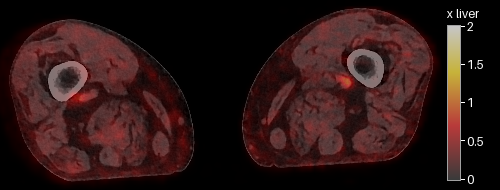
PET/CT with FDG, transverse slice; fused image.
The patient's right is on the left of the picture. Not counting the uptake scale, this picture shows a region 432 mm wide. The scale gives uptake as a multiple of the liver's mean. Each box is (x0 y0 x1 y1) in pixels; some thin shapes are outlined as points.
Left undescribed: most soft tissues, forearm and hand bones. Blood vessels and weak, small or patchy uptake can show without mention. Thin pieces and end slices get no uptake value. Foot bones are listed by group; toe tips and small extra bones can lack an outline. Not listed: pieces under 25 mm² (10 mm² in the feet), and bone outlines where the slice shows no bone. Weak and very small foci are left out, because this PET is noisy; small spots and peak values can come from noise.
Thighs.
Outlined structures:
Left femur: (347 48 384 86); mean uptake 0.1 times the liver's
Right femur: (48 60 86 100); mean uptake 0.1 times the liver's